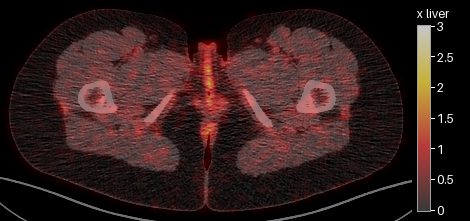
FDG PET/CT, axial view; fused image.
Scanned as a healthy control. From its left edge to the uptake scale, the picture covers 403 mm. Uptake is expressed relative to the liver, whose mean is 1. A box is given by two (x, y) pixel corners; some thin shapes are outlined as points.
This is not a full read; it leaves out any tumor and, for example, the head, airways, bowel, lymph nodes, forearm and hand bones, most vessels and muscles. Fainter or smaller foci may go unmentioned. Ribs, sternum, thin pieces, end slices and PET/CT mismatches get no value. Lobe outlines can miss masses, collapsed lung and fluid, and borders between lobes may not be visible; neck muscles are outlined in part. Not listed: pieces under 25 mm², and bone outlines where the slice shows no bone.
Pelvic level.
| Structure | Location | Uptake |
|---|---|---|
| left gluteus maximus | (239, 119)-(346, 174) | about 0.3 x liver |
| right gluteus maximus | (67, 116)-(177, 168) | about 0.3 x liver |
| left ischiopubic ramus and ischium | (244, 90)-(271, 126) | - |
| right ischiopubic ramus and ischium | (144, 95)-(171, 121) | - |
| left femur | (296, 80)-(335, 113) | about 0.5 x liver |
| right femur | (78, 80)-(116, 113) | about 0.5 x liver |